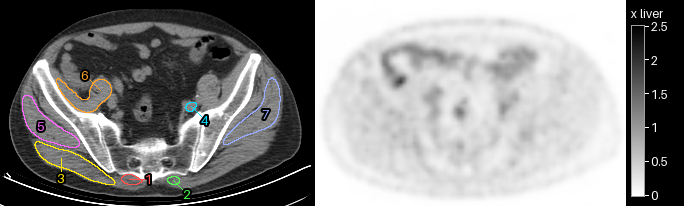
[18F]FDG PET/CT, transverse slice; CT on the left, PET in inverted gray scale on the right.
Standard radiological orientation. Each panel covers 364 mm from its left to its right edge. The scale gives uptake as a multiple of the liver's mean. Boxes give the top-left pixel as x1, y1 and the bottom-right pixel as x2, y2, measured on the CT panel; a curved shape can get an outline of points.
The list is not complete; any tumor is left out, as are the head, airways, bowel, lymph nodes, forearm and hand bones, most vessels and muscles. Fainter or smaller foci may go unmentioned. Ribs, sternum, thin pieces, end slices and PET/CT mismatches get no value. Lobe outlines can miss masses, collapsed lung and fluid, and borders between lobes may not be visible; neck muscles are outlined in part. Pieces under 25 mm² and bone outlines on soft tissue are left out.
Pelvic level.
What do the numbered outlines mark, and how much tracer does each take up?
1: right deep back muscles
2: left deep back muscles
3: right gluteus maximus, mean uptake 0.3 times the liver's
4: left iliac vein
5: right gluteus medius, mean uptake 0.4 times the liver's
6: right iliopsoas, mean uptake 0.4 times the liver's
7: left gluteus medius, mean uptake 0.3 times the liver's
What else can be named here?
Left iliac artery: x1=195 y1=95 x2=199 y2=103
Right iliac artery: x1=110 y1=94 x2=115 y2=98
Right iliac vein: x1=108 y1=99 x2=115 y2=108
Left gluteus maximus: outline 263,134 269,136 269,141 260,153 208,181 193,182 196,176 227,149; mean uptake 0.3 times the liver's
Left gluteus minimus: outline 260,64 268,74 261,98 251,112 233,122 253,92 255,73; mean uptake 0.3 times the liver's
Right gluteus minimus: outline 32,81 35,81 47,101 67,123 67,127 43,111 33,91
Left iliopsoas: x1=196 y1=56 x2=247 y2=108; mean uptake 0.4 times the liver's
Left ilium: outline 252,54 257,54 260,60 254,72 252,90 247,102 232,118 208,160 198,170 193,171 201,114 221,106 228,99; mean uptake 0.5 times the liver's
Right ilium: outline 42,60 46,61 49,74 68,103 79,112 98,116 101,140 111,161 111,167 107,171 94,160 74,128 47,100 33,74 34,66; mean uptake 0.5 times the liver's
Sacrum: x1=99 y1=115 x2=200 y2=180; mean uptake 0.3 times the liver's